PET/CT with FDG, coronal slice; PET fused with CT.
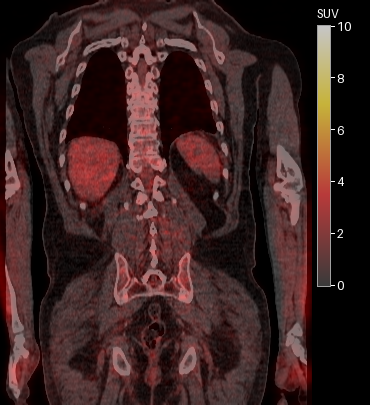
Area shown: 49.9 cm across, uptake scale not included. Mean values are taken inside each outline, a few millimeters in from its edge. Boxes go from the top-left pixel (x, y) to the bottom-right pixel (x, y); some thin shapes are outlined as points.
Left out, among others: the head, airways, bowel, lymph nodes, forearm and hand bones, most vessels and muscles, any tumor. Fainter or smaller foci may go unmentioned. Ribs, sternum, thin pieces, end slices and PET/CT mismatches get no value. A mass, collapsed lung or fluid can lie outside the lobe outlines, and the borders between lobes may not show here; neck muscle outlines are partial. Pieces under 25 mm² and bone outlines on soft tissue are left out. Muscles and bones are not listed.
The plane lies in the back part of the trunk.
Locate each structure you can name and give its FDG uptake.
Anatomy and uptake:
- Liver: (68, 137) to (118, 200); SUVmean 2.5
- Left lower lobe: (159, 52) to (215, 156); SUVmean 0.6
- Right lower lobe: (66, 66) to (126, 164); SUVmean 0.6
- Right upper lobe: (83, 51) to (118, 78); SUVmean 0.5
- Spleen: (176, 137) to (218, 183); SUVmean 2.1